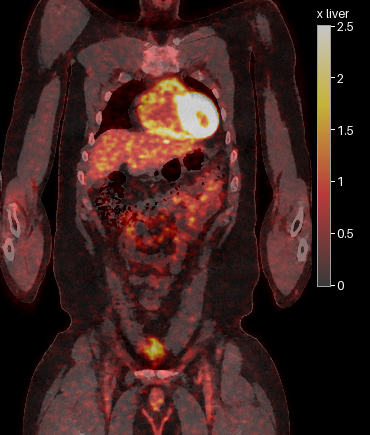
18F-FDG PET/CT, coronal view; PET fused with CT.
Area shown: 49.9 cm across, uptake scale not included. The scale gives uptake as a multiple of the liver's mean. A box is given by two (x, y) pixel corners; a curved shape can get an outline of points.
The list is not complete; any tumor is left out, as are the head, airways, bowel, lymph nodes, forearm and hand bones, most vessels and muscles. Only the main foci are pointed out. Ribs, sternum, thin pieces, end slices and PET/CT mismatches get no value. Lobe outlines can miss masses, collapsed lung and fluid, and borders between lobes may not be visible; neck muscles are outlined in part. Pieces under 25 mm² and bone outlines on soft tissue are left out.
The plane lies in the front part of the trunk.
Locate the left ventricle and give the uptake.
At (191, 105)-(211, 134); mean uptake 2.1 times the liver's.
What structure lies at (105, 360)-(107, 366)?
Right femoral artery.
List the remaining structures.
Sternum: (143, 45)-(178, 75)
Right femur: (77, 431)-(84, 434)
Stomach: (149, 146)-(206, 180); mean uptake 0.2 times the liver's
Left pubic bone near the pubic tubercle: (157, 369)-(174, 378)
Myocardium: (182, 97)-(215, 136); above 2.5 times the liver's mean, the top of the scale
Left femoral artery: (204, 359)-(208, 373)
Left ribs: (197, 70)-(203, 79) and (212, 89)-(217, 96) and (221, 107)-(225, 119) and (226, 131)-(229, 143) and (230, 150)-(236, 161) and (230, 176)-(237, 190)
Gallbladder: (93, 177)-(103, 186)
Right middle lobe: (96, 90)-(137, 134); mean uptake 0.2 times the liver's
Liver: (85, 129)-(192, 186); here 1.0 times the whole liver's mean
Right upper lobe: (112, 80)-(140, 94)
Right ribs: (118, 72)-(121, 80) and (105, 91)-(109, 100) and (96, 111)-(100, 123) and (89, 132)-(93, 145) and (82, 151)-(86, 160) and (77, 171)-(82, 183)
Right ventricle: (141, 81)-(193, 140); mean uptake 1.4 times the liver's
Left clavicle: (174, 37)-(179, 43)
Left upper lobe: outline (186, 76) (191, 76) (209, 87) (217, 105) (193, 86) (186, 83)
Right pubic bone near the pubic tubercle: (135, 369)-(153, 378)
Further areas of uptake in the abdomen or pelvis: (151, 345)-(155, 351); peak uptake 2.2 times the liver's mean.